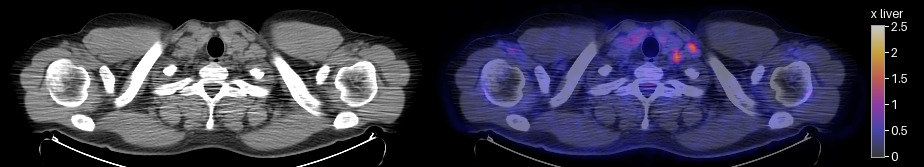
PET/CT with FDG, axial slice; left: CT; right: fused PET/CT.
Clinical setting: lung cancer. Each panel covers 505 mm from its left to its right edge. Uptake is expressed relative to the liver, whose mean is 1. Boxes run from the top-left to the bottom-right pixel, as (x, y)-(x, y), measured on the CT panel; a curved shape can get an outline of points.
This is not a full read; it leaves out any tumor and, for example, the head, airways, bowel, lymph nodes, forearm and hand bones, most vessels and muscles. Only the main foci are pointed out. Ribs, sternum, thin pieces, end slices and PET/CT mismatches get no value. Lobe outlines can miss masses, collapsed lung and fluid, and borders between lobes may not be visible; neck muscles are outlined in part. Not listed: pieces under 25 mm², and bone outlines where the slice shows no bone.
The slice passes through the thoracic inlet.
The left lobe of the thyroid is at (219, 32)-(231, 44). Right lobe of the thyroid: (198, 31)-(212, 44). Left paraspinal muscles (217, 98)-(243, 125): about 0.3 x liver. Right paraspinal muscles (180, 96)-(205, 122): about 0.3 x liver. The left clavicle is at outline (279, 60) (285, 63) (319, 101) (317, 113) (309, 111) (295, 99) (278, 66), about 0.2 x liver. Right clavicle at outline (157, 43) (159, 53) (134, 95) (121, 106) (116, 105) (113, 99) (128, 88) (134, 71). Left humerus, (335, 61)-(376, 106), about 0.2 x liver. Right humerus (47, 59)-(89, 106): about 0.2 x liver. Left scapula (334, 110)-(357, 127) and (317, 66)-(328, 82): about 0.3 x liver. Right scapula, (71, 114)-(93, 130) and (101, 67)-(113, 96), about 0.3 x liver. Vertebrae (parts of two levels): (200, 63)-(226, 79) and outline (202, 79) (209, 79) (202, 87) (211, 99) (222, 87) (216, 81) (222, 81) (242, 93) (240, 97) (224, 94) (214, 103) (210, 128) (206, 126) (210, 117) (210, 106) (206, 100) (200, 94) (184, 95) (180, 92). Right ribs: (163, 66)-(177, 75) and (157, 79)-(191, 94). Left ribs: (249, 69)-(262, 78) and (232, 80)-(266, 95).
A focus of increased uptake lies in the lower neck, left of the midline, at (254, 44)-(259, 50); up to 1.6 x liver.